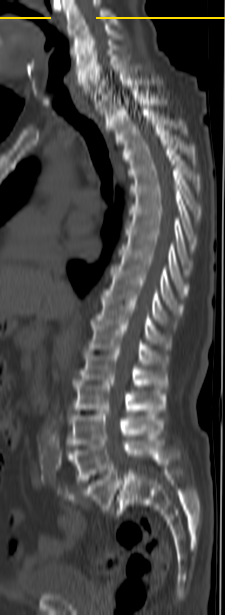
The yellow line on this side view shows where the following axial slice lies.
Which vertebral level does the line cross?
The line crosses the C2 vertebral body.
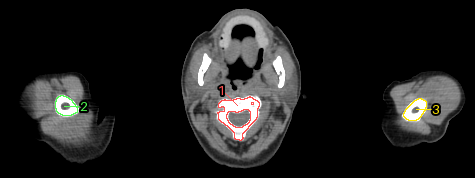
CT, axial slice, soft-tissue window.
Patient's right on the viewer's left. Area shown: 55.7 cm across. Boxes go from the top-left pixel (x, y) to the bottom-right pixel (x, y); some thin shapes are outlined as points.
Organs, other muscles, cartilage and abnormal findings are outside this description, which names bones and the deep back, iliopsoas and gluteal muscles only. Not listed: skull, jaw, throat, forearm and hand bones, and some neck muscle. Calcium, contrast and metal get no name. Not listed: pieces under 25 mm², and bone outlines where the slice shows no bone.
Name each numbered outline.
1: C2 vertebra
2: right humerus
3: left humerus